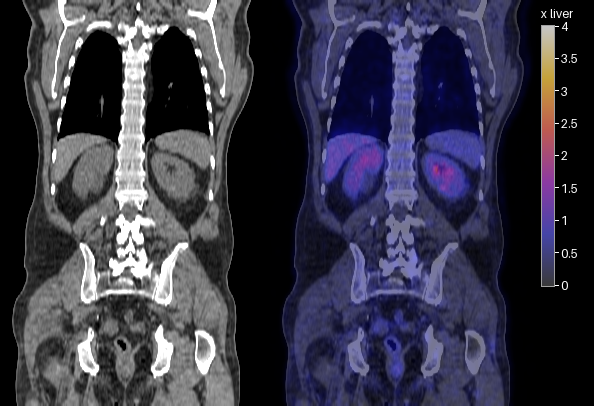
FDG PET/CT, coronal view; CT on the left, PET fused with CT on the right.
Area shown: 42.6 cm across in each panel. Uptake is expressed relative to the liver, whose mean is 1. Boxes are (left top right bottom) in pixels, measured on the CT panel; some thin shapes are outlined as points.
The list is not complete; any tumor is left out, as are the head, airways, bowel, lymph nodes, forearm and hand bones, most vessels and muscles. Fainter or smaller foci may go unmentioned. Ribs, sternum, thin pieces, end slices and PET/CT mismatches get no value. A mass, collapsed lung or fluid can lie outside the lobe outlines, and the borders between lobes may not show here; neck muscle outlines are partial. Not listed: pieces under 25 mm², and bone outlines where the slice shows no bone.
The plane lies in the back part of the trunk.
The left kidney is at (152 153 194 196), mean uptake 1.0 times the liver's. Right kidney, (73 147 112 196), mean uptake 1.1 times the liver's. Liver (55 134 104 180): mean uptake on this slice 1.0 times the whole liver's mean. Left lower lobe (146 28 208 140): mean uptake 0.3 times the liver's. Right lower lobe (59 53 121 143): mean uptake 0.4 times the liver's. Right upper lobe, (75 31 118 68), mean uptake 0.3 times the liver's. Spleen (155 131 209 168): mean uptake 0.7 times the liver's. Left deep back muscles (141 0 159 24) and (147 244 158 249): mean uptake 0.4 times the liver's. Right deep back muscles (92 234 116 261) and (113 3 135 24): mean uptake 0.4 times the liver's. The left gluteus maximus is at (220 312 223 324). Right gluteus maximus, (26 278 57 364), mean uptake 0.3 times the liver's. Left gluteus medius, (174 253 222 330), mean uptake 0.3 times the liver's. Right gluteus medius, (60 250 83 305), mean uptake 0.3 times the liver's. Left psoas (147 187 163 218): mean uptake 0.3 times the liver's. Right psoas: (100 187 113 214). Left ilium outline 177,244 187,244 187,246 183,252 179,253 174,262 171,272 170,302 167,305 163,305 162,302 156,302 155,299 161,274 161,265 174,252: mean uptake 0.4 times the liver's. Left hip bone, (151 325 172 377), mean uptake 0.4 times the liver's. Right ilium, (80 244 95 302), mean uptake 0.5 times the liver's. Right hip bone, (78 328 98 374), mean uptake 0.4 times the liver's. Sacrum (95 265 157 299) and (112 269 121 274): mean uptake 0.5 times the liver's. Left femur, (195 331 214 374), mean uptake 0.2 times the liver's. Left scapula outline 210,0 216,0 212,16 212,27 217,52 225,75 222,96 223,72 219,65 209,22 205,18 197,18 196,15 191,15 191,12 205,12 210,5: mean uptake 0.2 times the liver's. The right scapula is at outline 58,0 65,0 63,6 63,15 64,18 67,19 68,22 76,22 77,19 83,19 83,21 79,21 78,24 70,24 69,27 66,28 65,33 63,34 62,40 59,47 58,58 56,62 56,68 55,69 55,83 53,87 55,96 52,96 51,87 52,86 52,81 55,74 55,62 56,61 57,50 59,46 60,37 62,36 64,30 64,25 62,19 60,18 59,15. Vertebrae (parts of 16 levels) (136 3 139 8) and (135 19 143 27) and (118 22 135 36) and (142 25 156 36) and (126 37 146 58) and (125 59 143 74) and (123 75 143 86) and (122 87 143 102) and (122 103 143 121) and (119 122 143 136) and (118 137 143 155) and (116 156 144 174) and (115 178 146 196) and (117 197 145 208) and (101 215 105 224) and (115 215 154 243) and (117 234 120 243) and (139 234 143 243) and outline 130,237 133,249 141,250 140,258 137,253 132,252 131,249 128,249 127,252 124,253 124,255 118,255 119,250 126,249 and (142 250 146 258) and (113 253 140 268): mean uptake 0.5 times the liver's. Right ribs: (87 22 110 30) and (75 37 81 49) and (117 37 124 43) and (122 50 125 61) and (69 56 73 68) and (64 78 69 86) and (61 97 64 108) and (57 119 61 130) and (52 150 55 161) and (51 184 54 193). Left ribs: (156 25 167 33) and (188 28 195 40) and (147 44 151 49) and (195 50 201 58) and (202 69 206 77) and (205 84 209 93) and (207 103 211 111) and (209 122 212 133) and (211 156 214 168) and (210 191 212 199).